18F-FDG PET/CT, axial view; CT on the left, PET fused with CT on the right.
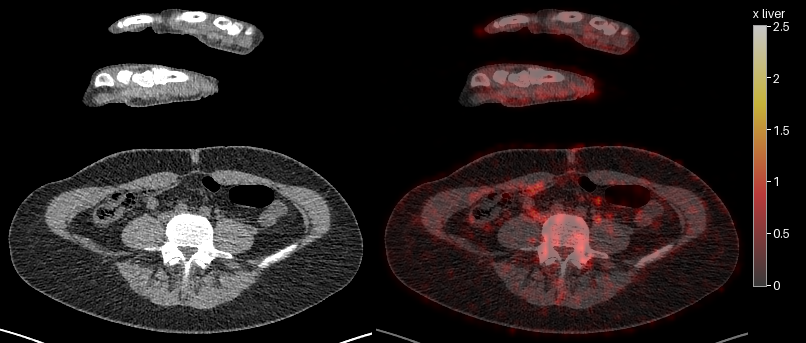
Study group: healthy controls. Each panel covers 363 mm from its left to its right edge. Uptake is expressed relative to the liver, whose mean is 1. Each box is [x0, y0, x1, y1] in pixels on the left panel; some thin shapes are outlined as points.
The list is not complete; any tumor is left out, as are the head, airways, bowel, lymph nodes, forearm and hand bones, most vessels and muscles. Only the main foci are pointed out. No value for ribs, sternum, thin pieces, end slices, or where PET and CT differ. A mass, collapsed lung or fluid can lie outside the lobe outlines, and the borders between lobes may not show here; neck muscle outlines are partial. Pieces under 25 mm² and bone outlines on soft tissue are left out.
Level of the iliac crests.
The left common iliac artery is at [200, 205, 210, 215]. Right common iliac artery: [174, 202, 187, 212]. The right common iliac vein is at [160, 212, 172, 220]. The left paraspinal muscles are at [191, 270, 252, 308], about 0.2 x liver. The right paraspinal muscles are at [120, 262, 179, 303], about 0.2 x liver. Left psoas muscle, [214, 218, 252, 251], about 0.2 x liver. Right psoas muscle, [122, 215, 164, 248], about 0.1 x liver. Left iliac bone: [257, 242, 296, 268]. The vertebrae (parts of two levels) are at outline 177,215 206,219 212,229 213,248 229,253 230,257 216,257 209,263 193,258 185,275 185,262 199,251 196,246 177,244 176,249 183,258 176,255 166,261 158,249 147,249 161,247 168,241 168,222 and [170, 258, 178, 263] and [197, 261, 204, 266], about 0.6 x liver.